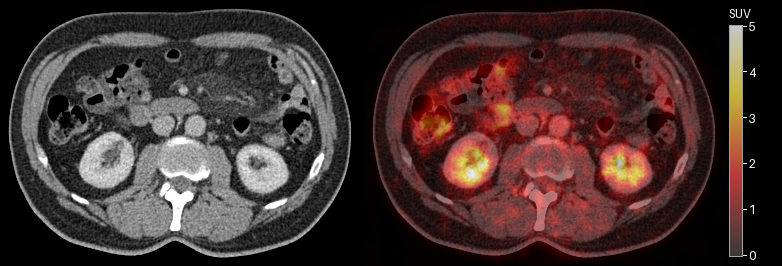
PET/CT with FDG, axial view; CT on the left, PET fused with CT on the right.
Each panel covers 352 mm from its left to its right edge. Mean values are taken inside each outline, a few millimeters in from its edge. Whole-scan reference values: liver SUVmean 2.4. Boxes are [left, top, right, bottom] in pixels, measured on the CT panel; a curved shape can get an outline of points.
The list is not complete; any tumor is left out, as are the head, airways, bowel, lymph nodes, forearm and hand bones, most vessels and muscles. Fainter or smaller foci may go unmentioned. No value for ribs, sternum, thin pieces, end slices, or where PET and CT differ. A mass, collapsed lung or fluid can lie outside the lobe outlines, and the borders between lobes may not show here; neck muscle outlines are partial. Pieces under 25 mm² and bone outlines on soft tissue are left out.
Abdomen.
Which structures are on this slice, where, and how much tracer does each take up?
| Structure | Location | Uptake |
|---|---|---|
| left kidney | [236, 144, 288, 192] | SUVmean 2.4, similar to the liver |
| right kidney | [79, 131, 134, 187] | SUVmean 2.6, similar to the liver |
| aorta | [185, 114, 204, 135] | SUVmean 1.7, below the liver |
| inferior vena cava | [153, 116, 174, 135] | SUVmean 1.2, below the liver |
| left deep back muscles | [184, 200, 246, 238] | SUVmean 0.9 |
| right deep back muscles | [110, 196, 171, 233] | SUVmean 0.8 |
| left psoas | [212, 148, 229, 190] | SUVmean 0.9 |
| right psoas | [135, 145, 157, 184] | SUVmean 0.9 |
| vertebrae (parts of two levels) | [172, 137, 189, 143] and [185, 174, 201, 179] and [159, 184, 169, 195] and [165, 190, 192, 229] | SUVmean 1.3 |
| right ribs | [41, 156, 46, 163] and [71, 194, 86, 203] | - |
| left ribs | [310, 154, 323, 176] and [267, 199, 286, 207] | - |
On PET there is increased uptake at [252, 157, 258, 173], in or next to the left kidney (peak above SUV 5, the top of the scale). Increased uptake in or close to the right kidney lies at [102, 167, 114, 179] and [113, 160, 122, 168]; highest among them: peak above SUV 5, the top of the scale.